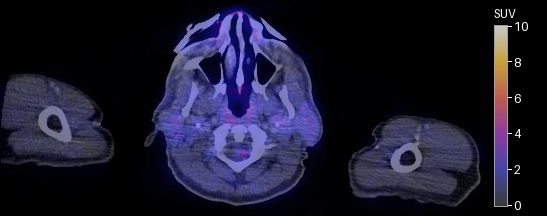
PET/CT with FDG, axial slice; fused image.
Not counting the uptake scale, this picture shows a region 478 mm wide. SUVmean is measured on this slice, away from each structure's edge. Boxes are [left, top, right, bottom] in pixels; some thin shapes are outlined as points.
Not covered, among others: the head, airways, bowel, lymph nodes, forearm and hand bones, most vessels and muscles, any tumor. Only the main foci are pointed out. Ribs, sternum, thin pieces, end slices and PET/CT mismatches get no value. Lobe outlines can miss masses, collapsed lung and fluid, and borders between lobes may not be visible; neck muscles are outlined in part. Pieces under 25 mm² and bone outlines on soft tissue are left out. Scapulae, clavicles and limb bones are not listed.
Level of the upper cervical spine.
On this slice:
Cervical vertebrae (parts of two levels): [215, 125, 228, 149] and outline 250,125 260,128 266,135 260,150 261,155 240,170 232,169 219,156 236,164 251,158 253,142 258,138 256,133 249,129 and [232, 125, 244, 129] and [235, 130, 241, 140]
A focus of increased uptake lies at the level of the upper neck, near the midline, next to the spine, at [239, 149, 247, 158]; peak SUV 3.6 in this picture. There is a focus of increased uptake at the level of the upper neck, near the midline, in front of the spine (peak SUV 3.2 in this picture), at [245, 104, 253, 121]. There is a focus of increased uptake at the level of the upper neck, near the midline, next to the spine (peak SUV 3.2 in this picture), at [224, 109, 236, 125]. There is a focus of increased uptake at the level of the upper neck, over 4 cm in front of the spine, near the midline (peak SUV 3.0 in this picture), at [230, 11, 244, 17]. A focus of increased uptake lies at the level of the upper neck, near the midline, in front of the spine, at [233, 83, 246, 94]; peak SUV 3.0 in this picture. There is a focus of increased uptake at the level of the upper neck, over 4 cm in front of the spine (peak SUV 2.9 in this picture), at [251, 32, 258, 40].